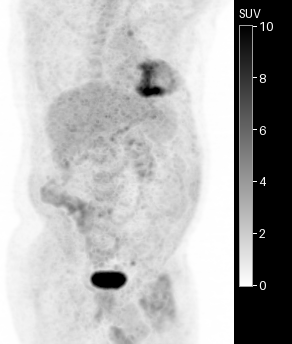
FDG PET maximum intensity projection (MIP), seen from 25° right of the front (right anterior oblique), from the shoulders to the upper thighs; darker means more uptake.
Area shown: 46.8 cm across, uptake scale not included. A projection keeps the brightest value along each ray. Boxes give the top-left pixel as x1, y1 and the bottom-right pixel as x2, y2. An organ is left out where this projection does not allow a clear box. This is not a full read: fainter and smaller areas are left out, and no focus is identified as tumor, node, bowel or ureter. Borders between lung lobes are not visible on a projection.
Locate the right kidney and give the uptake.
At x1=48 y1=119 x2=87 y2=180; peak SUV 4.5 in this picture.
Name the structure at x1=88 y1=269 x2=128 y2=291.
Urinary bladder, peak over SUV 10, where the scale ends.
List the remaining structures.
Left kidney: x1=119 y1=130 x2=160 y2=188; peak SUV 4.7 in this picture
Liver: x1=43 y1=78 x2=163 y2=162; projected value about SUV 2.9
Heart: x1=104 y1=49 x2=180 y2=99; peak over SUV 10, where the scale ends
There is a focus of increased uptake in the left lung field, in or next to the left lower lobe (peak SUV 4.8 in this picture), at x1=126 y1=29 x2=134 y2=38. There is a focus of increased uptake in the region below the hip bones, near the midline (peak SUV 4.4 in this picture), at x1=114 y1=328 x2=120 y2=338.
Further areas of uptake project over the abdomen or pelvis at x1=58 y1=196 x2=88 y2=225; peak SUV 5.4 in this picture.